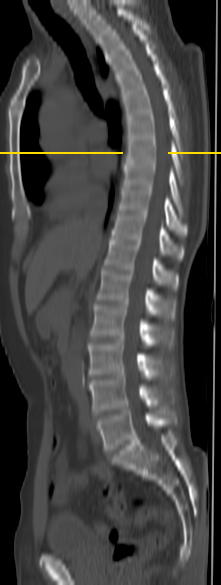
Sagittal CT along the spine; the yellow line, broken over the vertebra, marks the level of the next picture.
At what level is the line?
The slice is at T8.
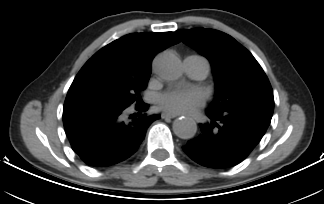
Axial CT, soft-tissue window.
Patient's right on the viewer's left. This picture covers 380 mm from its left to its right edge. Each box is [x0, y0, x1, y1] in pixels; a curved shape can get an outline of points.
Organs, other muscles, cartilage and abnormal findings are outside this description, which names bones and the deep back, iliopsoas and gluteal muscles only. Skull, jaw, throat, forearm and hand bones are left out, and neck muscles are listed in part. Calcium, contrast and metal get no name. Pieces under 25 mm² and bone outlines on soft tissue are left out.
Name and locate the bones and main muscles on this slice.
T8 vertebra: outline 159,124 169,130 172,154 186,165 186,171 171,163 161,166 147,163 133,171 133,167 148,155 148,135 152,127. Left 4th rib: [252, 51, 266, 71]. Left 5th rib at [273, 91, 278, 105]. The left 6th rib is at [271, 115, 277, 128]. The left 7th rib is at [260, 134, 269, 149]. Left 8th rib at [222, 159, 249, 174]. Right 3rd rib at [103, 35, 116, 44]. The right 4th rib is at [64, 77, 73, 93]. The right 5th rib is at [57, 105, 61, 119]. Right 6th rib: [58, 128, 64, 142]. Right 7th rib: [64, 148, 74, 161]. The right 8th rib is at [81, 167, 101, 176]. Sternum at [151, 22, 177, 31]. Left scapula: [258, 126, 291, 159]. The right scapula is at [36, 128, 68, 165]. Left deep back muscles at [164, 167, 199, 182]. The right deep back muscles are at [122, 166, 156, 182].